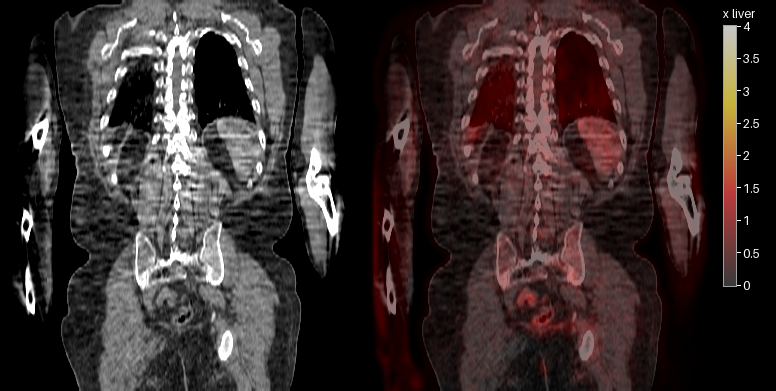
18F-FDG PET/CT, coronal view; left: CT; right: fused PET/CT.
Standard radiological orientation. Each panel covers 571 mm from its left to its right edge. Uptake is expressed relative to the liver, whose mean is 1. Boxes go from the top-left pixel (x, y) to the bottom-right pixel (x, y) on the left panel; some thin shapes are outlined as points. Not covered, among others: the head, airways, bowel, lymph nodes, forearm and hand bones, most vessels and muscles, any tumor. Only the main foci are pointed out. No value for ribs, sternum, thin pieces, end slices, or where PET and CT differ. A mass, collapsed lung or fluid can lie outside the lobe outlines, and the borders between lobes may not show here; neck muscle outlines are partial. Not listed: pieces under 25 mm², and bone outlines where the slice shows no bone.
The plane lies in the back part of the trunk.
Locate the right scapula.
Outline (127, 22) (134, 22) (134, 24) (132, 27) (123, 27) (122, 30) (119, 31) (116, 46) (111, 50) (107, 58) (103, 58) (103, 47) (105, 44) (115, 43) (119, 28) (121, 25) (126, 25).
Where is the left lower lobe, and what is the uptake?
At (194, 34) to (247, 127) and (244, 113) to (253, 121) and (226, 109) to (228, 112); mean uptake 0.5 times the liver's.
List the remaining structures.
Sacrum: (146, 247) to (207, 287); mean uptake 0.4 times the liver's
Right deep back muscles: (134, 156) to (172, 255) and (156, 13) to (173, 37); mean uptake 0.3 times the liver's
Left gluteus medius: (221, 231) to (239, 277); mean uptake 0.3 times the liver's
Right ribs: (150, 31) to (153, 33) and (121, 47) to (161, 58) and (154, 63) to (164, 71) and (115, 69) to (124, 80) and (157, 78) to (164, 87) and (107, 91) to (115, 102) and (157, 97) to (162, 102) and (101, 116) to (107, 127) and (155, 116) to (161, 121) and (152, 135) to (158, 143) and (103, 147) to (108, 155) and (111, 172) to (116, 184)
Right lower lobe: (110, 113) to (123, 124) and (132, 78) to (138, 96) and (141, 81) to (145, 96) and (142, 122) to (145, 127)
Right gluteus maximus: (102, 247) to (151, 390); mean uptake 0.2 times the liver's
Left ischium: (218, 332) to (232, 359); mean uptake 0.2 times the liver's
Vertebrae (parts of 14 levels): (173, 13) to (175, 21) and (174, 25) to (178, 37) and (157, 31) to (166, 40) and (168, 31) to (194, 49) and (163, 47) to (173, 58) and (180, 47) to (186, 58) and (166, 59) to (172, 74) and (181, 66) to (185, 74) and (164, 78) to (171, 96) and (181, 81) to (185, 90) and (162, 94) to (172, 112) and (179, 94) to (186, 108) and (162, 109) to (188, 130) and (162, 131) to (190, 152) and (184, 144) to (191, 159) and (165, 147) to (169, 159) and (171, 153) to (186, 174) and (163, 166) to (165, 171) and (186, 166) to (190, 174) and (173, 175) to (180, 190) and (173, 194) to (179, 209) and (173, 213) to (177, 224) and (172, 228) to (175, 240); mean uptake 0.6 times the liver's
Left ribs: (195, 28) to (209, 37) and (225, 34) to (240, 46) and (188, 47) to (194, 55) and (238, 56) to (247, 68) and (187, 63) to (191, 71) and (246, 78) to (252, 90) and (187, 78) to (191, 90) and (188, 94) to (191, 102) and (253, 100) to (259, 112) and (189, 113) to (194, 118) and (260, 131) to (265, 146) and (192, 131) to (196, 140) and (257, 163) to (262, 171) and (248, 181) to (251, 187)
Spleen: (217, 119) to (257, 180); mean uptake 0.8 times the liver's
Right ilium: (135, 231) to (154, 287); mean uptake 0.5 times the liver's
Left hip bone: (212, 313) to (214, 321)
Left gluteus maximus: (231, 256) to (276, 390); mean uptake 0.3 times the liver's
Left scapula: outline (223, 13) (225, 16) (230, 16) (231, 19) (237, 19) (237, 21) (240, 22) (240, 24) (243, 25) (244, 28) (246, 28) (246, 30) (248, 31) (249, 41) (259, 41) (261, 49) (258, 55) (253, 49) (252, 44) (247, 43) (247, 31) (244, 30) (243, 27) (240, 27) (239, 24) (236, 24) (235, 21) (223, 21) (222, 18)
Left deep back muscles: (178, 163) to (217, 240) and (179, 13) to (194, 33); mean uptake 0.3 times the liver's
Right humerus: (31, 119) to (47, 149); mean uptake 0.2 times the liver's
Left ilium: (200, 222) to (223, 284); mean uptake 0.6 times the liver's
Left humerus: (306, 147) to (322, 193); mean uptake 0.2 times the liver's